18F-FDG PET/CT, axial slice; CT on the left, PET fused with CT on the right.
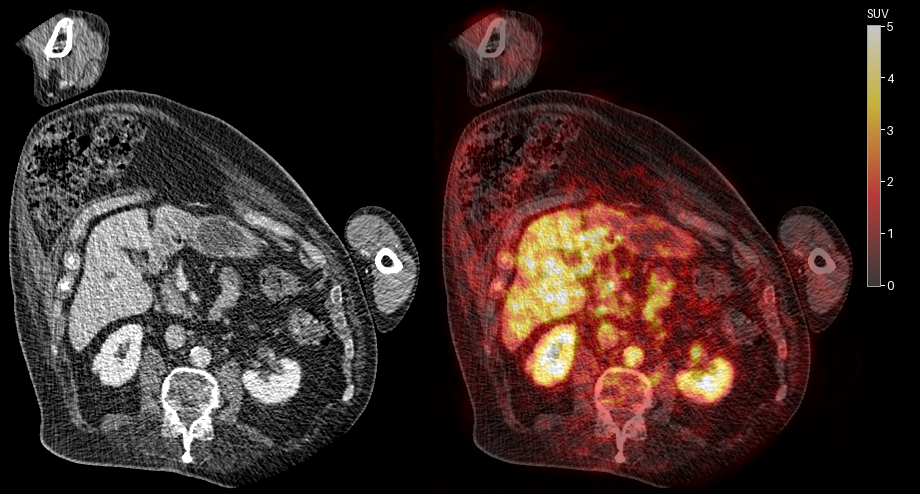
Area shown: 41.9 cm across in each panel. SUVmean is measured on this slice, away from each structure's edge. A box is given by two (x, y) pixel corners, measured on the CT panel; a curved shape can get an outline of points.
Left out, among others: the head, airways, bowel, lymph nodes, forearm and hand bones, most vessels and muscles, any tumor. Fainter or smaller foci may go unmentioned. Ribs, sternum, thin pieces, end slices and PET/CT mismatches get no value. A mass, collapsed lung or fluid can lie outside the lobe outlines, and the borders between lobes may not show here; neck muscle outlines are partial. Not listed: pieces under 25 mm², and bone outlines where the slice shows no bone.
Abdomen.
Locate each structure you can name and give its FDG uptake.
| Structure | Location | Uptake |
|---|---|---|
| gallbladder | (133, 253)-(139, 264) | - |
| left kidney | (242, 357)-(299, 402) | SUVmean about 3.7 |
| right kidney | (92, 323)-(142, 386) | SUVmean about 4.1 |
| liver | (68, 206)-(195, 350) | SUVmean about 3.5 |
| pancreas | (160, 274)-(190, 315) | SUVmean about 2.7 |
| stomach | (153, 216)-(261, 258) | SUVmean about 1.6; within 1 cm of its outline or inside it: peak SUV 5.0 in this picture |
| aorta | (189, 347)-(210, 367) | SUVmean about 3.7 |
| inferior vena cava | (165, 325)-(184, 347) | SUVmean about 2.6 |
| left deep back muscles | (196, 433)-(258, 470) | SUVmean about 0.4 |
| right deep back muscles | (114, 428)-(181, 464) | SUVmean about 0.7 |
| left psoas | (220, 363)-(239, 418) | SUVmean about 1.5 |
| right psoas | (139, 348)-(162, 412) | SUVmean about 1.4 |
| left humerus | (375, 248)-(402, 273) | SUVmean about 0.5 |
| right humerus | (44, 18)-(72, 57) | SUVmean about 0.3 |
| vertebrae (parts of two levels) | (162, 368)-(217, 439) and outline (176, 425) (179, 427) (182, 425) (186, 431) (190, 430) (192, 425) (201, 428) (204, 433) (202, 438) (193, 436) (188, 442) (188, 456) (190, 457) (188, 461) (183, 459) (183, 454) (186, 452) (183, 434) (171, 432) | SUVmean about 1.9 |
| right rib | (65, 258)-(73, 264) | - |
| left ribs | (331, 286)-(341, 299) and (346, 342)-(352, 355) and (343, 385)-(353, 399) | - |
Increased uptake in or close to the left kidney lies at (264, 377)-(279, 389); peak over SUV 5, where the scale ends. Increased uptake in or close to the right kidney lies at (109, 344)-(124, 362), (115, 363)-(129, 373) and (125, 332)-(137, 342); brightest of these: peak over SUV 5, where the scale ends.